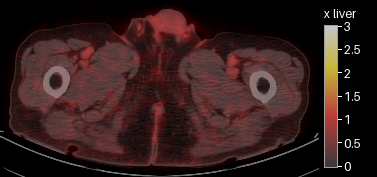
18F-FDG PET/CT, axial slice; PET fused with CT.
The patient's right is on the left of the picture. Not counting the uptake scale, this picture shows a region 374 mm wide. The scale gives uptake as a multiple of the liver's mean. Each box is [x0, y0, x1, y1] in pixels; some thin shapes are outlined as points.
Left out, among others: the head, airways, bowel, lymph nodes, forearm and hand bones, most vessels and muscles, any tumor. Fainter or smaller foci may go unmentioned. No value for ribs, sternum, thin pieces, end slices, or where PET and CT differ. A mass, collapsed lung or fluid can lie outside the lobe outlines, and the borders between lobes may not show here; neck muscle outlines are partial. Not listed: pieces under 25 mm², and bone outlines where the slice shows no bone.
Level of the upper thighs, below the pelvic bones.
The left gluteus maximus is at [196, 112, 266, 153], about 0.3 x liver. The right gluteus maximus is at [45, 112, 113, 147], about 0.3 x liver. Left femur, [249, 71, 276, 102], about 0.1 x liver. The right femur is at [43, 66, 69, 97], about 0.2 x liver.